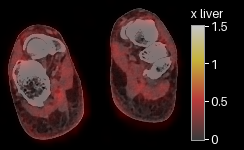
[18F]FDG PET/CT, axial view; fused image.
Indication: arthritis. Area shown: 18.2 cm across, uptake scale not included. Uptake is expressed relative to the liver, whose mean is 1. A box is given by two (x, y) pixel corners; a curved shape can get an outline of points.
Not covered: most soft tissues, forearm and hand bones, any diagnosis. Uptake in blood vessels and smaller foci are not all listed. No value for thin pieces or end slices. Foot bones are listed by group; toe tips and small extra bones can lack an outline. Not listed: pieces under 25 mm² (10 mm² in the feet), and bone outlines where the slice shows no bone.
The slice passes through the ankles or feet.
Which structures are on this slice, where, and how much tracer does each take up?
Structures:
Left tarsal bones: (119, 16)-(170, 78); mean uptake 0.1 times the liver's
Right tarsal bones: (13, 33)-(64, 105); mean uptake 0.1 times the liver's